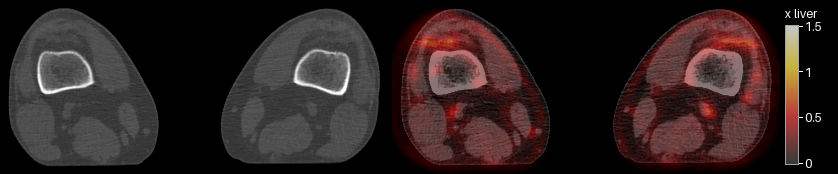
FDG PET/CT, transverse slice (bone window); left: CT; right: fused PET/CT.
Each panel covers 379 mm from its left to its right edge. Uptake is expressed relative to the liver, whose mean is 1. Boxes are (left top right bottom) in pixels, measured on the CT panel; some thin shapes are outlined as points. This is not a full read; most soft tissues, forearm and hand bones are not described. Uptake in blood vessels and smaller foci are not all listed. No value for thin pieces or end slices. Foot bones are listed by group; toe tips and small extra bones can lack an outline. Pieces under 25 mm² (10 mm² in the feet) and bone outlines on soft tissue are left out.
Thighs.
| Structure | Location | Uptake |
|---|---|---|
| left femur | (292 48 350 95) | about 0.1 x liver |
| right femur | (37 50 93 94) | about 0.1 x liver |